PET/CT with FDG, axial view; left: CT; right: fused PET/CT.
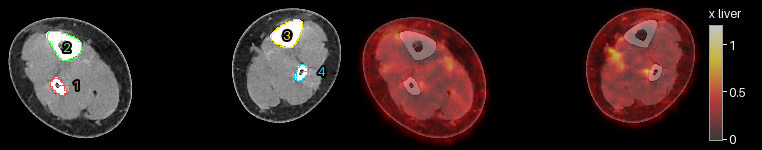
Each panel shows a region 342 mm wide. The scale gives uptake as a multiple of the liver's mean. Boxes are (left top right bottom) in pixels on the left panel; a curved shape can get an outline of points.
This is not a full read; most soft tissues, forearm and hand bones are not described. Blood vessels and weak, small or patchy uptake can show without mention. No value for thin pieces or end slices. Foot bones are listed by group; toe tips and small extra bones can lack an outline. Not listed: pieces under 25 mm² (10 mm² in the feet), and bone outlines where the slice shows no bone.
Lower legs.
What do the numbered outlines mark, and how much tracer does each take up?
1: right fibula
2: right tibia, mean uptake 0.1 times the liver's
3: left tibia, mean uptake 0.1 times the liver's
4: left fibula